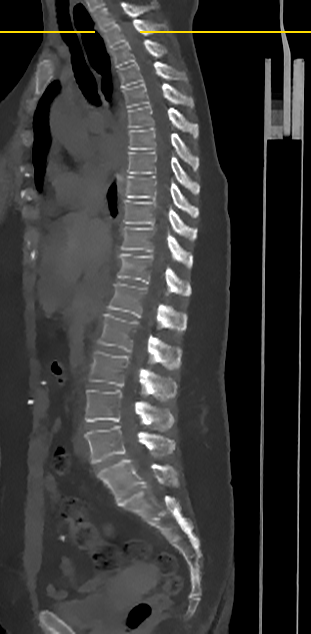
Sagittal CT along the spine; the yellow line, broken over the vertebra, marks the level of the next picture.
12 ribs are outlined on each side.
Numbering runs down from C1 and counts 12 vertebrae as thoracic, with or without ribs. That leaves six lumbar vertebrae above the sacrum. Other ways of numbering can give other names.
The line crosses the T2 vertebral body.
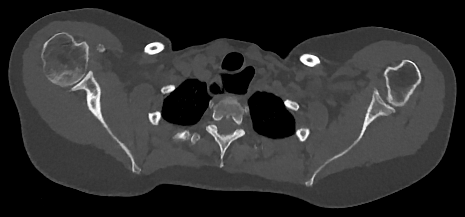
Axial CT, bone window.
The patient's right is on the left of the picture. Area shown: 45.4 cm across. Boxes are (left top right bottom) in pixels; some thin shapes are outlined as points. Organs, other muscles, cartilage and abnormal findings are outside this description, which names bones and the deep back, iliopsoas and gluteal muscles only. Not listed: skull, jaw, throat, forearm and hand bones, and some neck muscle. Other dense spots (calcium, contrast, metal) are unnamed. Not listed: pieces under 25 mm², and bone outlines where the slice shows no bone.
The T2 vertebra is at (213 98 242 123) and (207 127 244 154). The part of T3 is at (190 133 202 145) and (248 141 256 152) and (208 126 216 131). The left rib 1 is at (284 99 298 110). Left rib 2: (293 128 308 141). The right rib 1 is at (161 85 174 93). Right rib 2: (147 112 162 124). Right rib 3 at (170 130 190 139). Left clavicle at (297 52 318 66). Right clavicle: (147 40 167 53). Left humerus at (385 60 421 103). The right humerus is at (42 32 89 86). Left scapula at outline 377,89 381,90 393,104 393,111 387,116 374,120 365,129 361,140 345,156 328,163 315,176 312,185 308,185 308,181 323,164 341,155 359,139 372,95. The right scapula is at outline 87,71 92,72 100,87 100,113 104,123 126,147 138,172 131,171 127,155 97,122 88,109 84,94 68,89. Left paraspinal muscles: (229 141 257 168). Right paraspinal muscles at (189 136 217 160).